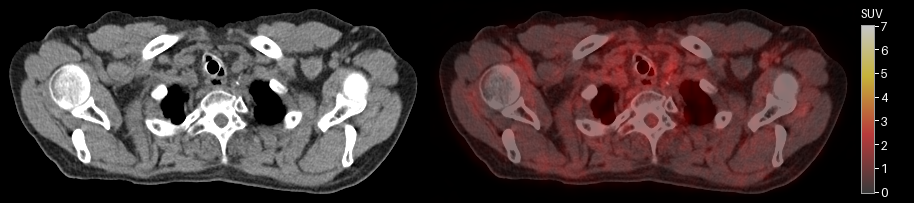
FDG PET/CT, axial view; left: CT; right: fused PET/CT.
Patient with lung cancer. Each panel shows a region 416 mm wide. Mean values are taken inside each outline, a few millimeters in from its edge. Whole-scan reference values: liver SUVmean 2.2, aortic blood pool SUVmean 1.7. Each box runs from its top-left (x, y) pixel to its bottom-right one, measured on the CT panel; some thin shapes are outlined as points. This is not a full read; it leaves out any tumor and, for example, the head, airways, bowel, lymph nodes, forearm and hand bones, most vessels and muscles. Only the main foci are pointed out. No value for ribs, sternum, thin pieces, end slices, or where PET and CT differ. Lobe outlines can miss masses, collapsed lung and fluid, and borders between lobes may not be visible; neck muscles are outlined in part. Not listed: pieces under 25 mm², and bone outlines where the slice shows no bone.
The slice passes through the thoracic inlet.
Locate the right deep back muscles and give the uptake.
At (185, 134) to (218, 160); SUVmean 0.9.
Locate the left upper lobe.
At (252, 83) to (283, 123).
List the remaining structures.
Left scapula: outline (339, 92) (349, 98) (366, 100) (364, 108) (348, 120) (355, 131) (355, 141) (352, 161) (347, 166) (342, 163) (345, 149) (343, 128) (334, 125) (324, 131) (318, 125) (319, 119) (335, 106); SUVmean 0.6
Right humerus: (50, 65) to (90, 110); SUVmean 0.5
Left clavicle: (250, 36) to (282, 59); SUVmean 0.8
Right scapula: (69, 96) to (110, 129) and (72, 129) to (90, 162); SUVmean 0.7
Left deep back muscles: (228, 132) to (260, 160); SUVmean 0.8
Left ribs: (270, 80) to (284, 93) and (238, 98) to (247, 111) and (285, 112) to (300, 128)
Right upper lobe: (162, 87) to (183, 122)
Right clavicle: (142, 34) to (182, 60); SUVmean 0.6
Vertebrae (parts of two levels): (201, 90) to (235, 111) and outline (230, 107) (246, 125) (227, 137) (224, 154) (221, 141) (211, 131) (205, 129) (188, 136) (188, 129) (208, 112) (215, 112) (212, 120) (223, 129) (228, 123) (224, 110); SUVmean 0.9
Right ribs: (152, 86) to (166, 100) and outline (199, 107) (202, 113) (197, 118) (186, 128) (179, 127) (171, 134) (153, 133) (145, 122) (169, 121) (179, 126)
Left humerus: (340, 72) to (368, 98); SUVmean 0.5